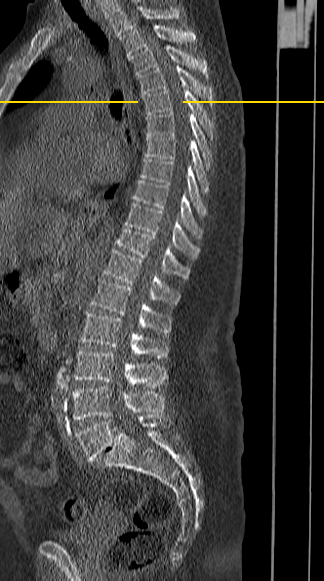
The yellow line on this side view shows where the following axial slice lies.
The line runs through the body of T5.
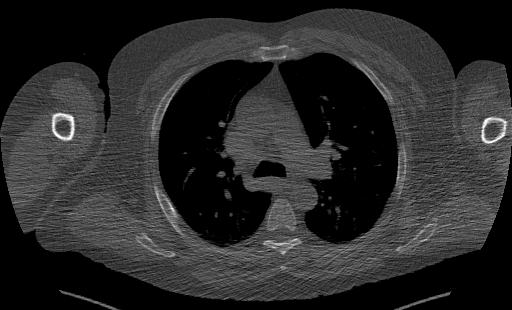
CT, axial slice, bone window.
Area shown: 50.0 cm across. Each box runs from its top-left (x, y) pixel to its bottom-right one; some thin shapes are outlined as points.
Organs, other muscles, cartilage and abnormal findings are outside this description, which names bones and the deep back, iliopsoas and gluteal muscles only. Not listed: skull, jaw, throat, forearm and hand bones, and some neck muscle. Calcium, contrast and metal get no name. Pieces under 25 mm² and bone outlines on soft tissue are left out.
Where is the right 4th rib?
Outline (188, 73) (171, 95) (162, 116) (153, 128) (154, 114) (161, 99) (175, 81).
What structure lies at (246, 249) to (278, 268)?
Right deep back muscles.
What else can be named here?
Left deep back muscles: (289, 248) to (321, 268)
Right humerus: (50, 112) to (74, 141)
Left scapula: outline (432, 220) (435, 220) (436, 228) (426, 240) (404, 251) (397, 250) (398, 247) (407, 244) (414, 238)
Left 5th rib: (397, 144) to (405, 188)
Sternum: (258, 45) to (289, 60)
Left humerus: (480, 116) to (507, 144)
T5 vertebra: (266, 199) to (296, 230) and (263, 238) to (300, 254)
Left 4th rib: (355, 61) to (390, 98)
Right scapula: outline (142, 233) (160, 249) (170, 251) (173, 255) (165, 256) (141, 245) (136, 240) (136, 236)
Right 5th rib: outline (153, 183) (171, 205) (175, 213) (174, 223) (179, 231) (171, 224) (161, 208)